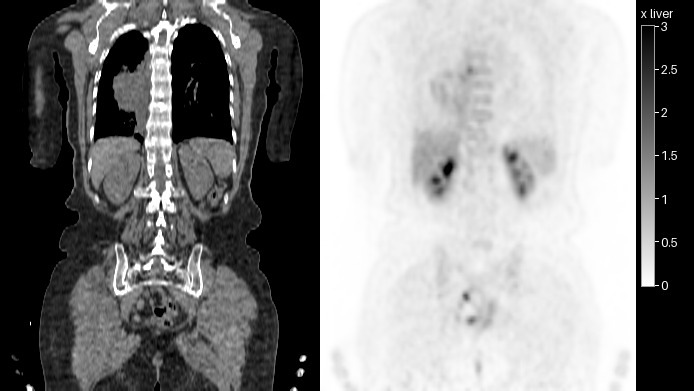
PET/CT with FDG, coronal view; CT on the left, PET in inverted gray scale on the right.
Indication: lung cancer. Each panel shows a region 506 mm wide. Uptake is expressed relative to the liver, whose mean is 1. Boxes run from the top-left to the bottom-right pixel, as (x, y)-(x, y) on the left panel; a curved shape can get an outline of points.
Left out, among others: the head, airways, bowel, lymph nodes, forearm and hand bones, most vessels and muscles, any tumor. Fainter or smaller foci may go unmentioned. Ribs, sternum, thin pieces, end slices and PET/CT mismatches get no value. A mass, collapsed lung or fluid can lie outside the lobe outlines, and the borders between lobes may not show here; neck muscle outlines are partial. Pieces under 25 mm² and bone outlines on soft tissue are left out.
The plane lies in the back part of the trunk.
| Structure | Location | Uptake |
|---|---|---|
| left kidney | (178, 144)-(213, 199) | mean uptake 1.3 times the liver's |
| right kidney | (103, 153)-(139, 202) | mean uptake 1.7 times the liver's |
| liver | (91, 138)-(139, 190) | mean uptake on this slice 1.0 times the whole liver's mean |
| left lower lobe | (172, 28)-(232, 143) | mean uptake 0.3 times the liver's |
| right lower lobe | (94, 47)-(147, 140) | mean uptake 0.6 times the liver's |
| left upper lobe | outline (193, 22) (205, 25) (215, 34) (221, 47) (222, 55) (218, 49) (208, 43) (205, 37) (202, 37) (198, 30) (191, 30) (190, 27) (185, 27) (185, 25) (192, 25) | - |
| right upper lobe | (105, 31)-(147, 62) | mean uptake 0.4 times the liver's |
| spleen | (189, 138)-(232, 177) | mean uptake 0.7 times the liver's |
| left deep back muscles | (166, 206)-(192, 249) and (168, 0)-(183, 21) | mean uptake 0.3 times the liver's |
| right deep back muscles | (124, 213)-(152, 255) and (141, 3)-(160, 24) | mean uptake 0.3 times the liver's |
| left gluteus maximus | (178, 266)-(254, 390) | mean uptake 0.2 times the liver's |
| right gluteus maximus | (72, 266)-(136, 387) | mean uptake 0.3 times the liver's |
| left gluteus medius | (202, 250)-(214, 287) | mean uptake 0.2 times the liver's |
| right gluteus medius | (104, 244)-(115, 281) | mean uptake 0.3 times the liver's |
| left ilium | (187, 244)-(202, 296) | mean uptake 0.5 times the liver's |
| right ilium | (113, 244)-(126, 293) | mean uptake 0.5 times the liver's |
| sacrum | (127, 260)-(188, 290) and (143, 260)-(152, 268) | mean uptake 0.4 times the liver's |
| left scapula | outline (211, 0) (223, 0) (223, 2) (219, 2) (218, 3) (217, 8) (219, 9) (219, 12) (220, 13) (224, 13) (225, 16) (228, 16) (231, 25) (232, 33) (234, 34) (234, 37) (235, 38) (238, 38) (239, 41) (239, 46) (237, 47) (237, 49) (236, 49) (235, 46) (233, 46) (231, 40) (230, 22) (227, 21) (226, 18) (223, 18) (222, 15) (218, 15) (218, 13) (215, 12) (215, 9) (212, 8) (211, 5) (208, 5) (208, 3) (211, 2) | - |
| right scapula | outline (99, 0) (105, 0) (106, 3) (118, 3) (118, 5) (117, 8) (113, 8) (112, 12) (109, 12) (99, 22) (97, 28) (98, 43) (94, 55) (92, 55) (89, 47) (91, 41) (94, 41) (97, 37) (97, 22) (105, 15) (104, 6) and (124, 3)-(127, 5) | - |
| vertebrae (parts of 16 levels) | (163, 0)-(166, 2) and (162, 9)-(165, 18) and (153, 19)-(181, 30) and (153, 31)-(171, 49) and (151, 50)-(168, 65) and (151, 66)-(169, 77) and (152, 78)-(170, 93) and (151, 94)-(170, 108) and (147, 109)-(170, 124) and (145, 125)-(169, 143) and (146, 144)-(171, 162) and (148, 166)-(153, 177) and (167, 166)-(171, 174) and (135, 181)-(160, 212) and (162, 181)-(183, 209) and (146, 203)-(149, 212) and (171, 203)-(175, 212) and (156, 213)-(164, 224) and (155, 228)-(163, 243) and (152, 244)-(161, 252) | mean uptake 0.7 times the liver's |
| right ribs | outline (124, 25) (134, 25) (134, 27) (130, 27) (129, 30) (124, 30) (123, 33) (118, 34) (118, 37) (115, 37) (114, 40) (111, 40) (115, 31) (117, 31) (118, 28) (123, 28) and (144, 31)-(150, 37) and (100, 50)-(107, 62) and (94, 72)-(100, 83) and (93, 88)-(96, 99) and (93, 103)-(95, 115) and (90, 125)-(93, 140) and (88, 160)-(90, 168) | - |
| left ribs | (184, 19)-(194, 24) and (214, 31)-(224, 46) and (172, 31)-(176, 40) and (169, 44)-(172, 52) and (225, 53)-(230, 65) and (230, 75)-(232, 83) and (230, 91)-(232, 102) and (230, 106)-(232, 118) and (233, 131)-(235, 143) and (233, 160)-(235, 171) and (225, 194)-(227, 202) | - |
Increased uptake in or close to the left kidney lies at (189, 153)-(195, 162); peak uptake 2.5 times the liver's mean. On PET there is increased uptake at (112, 178)-(119, 184), (118, 188)-(121, 193) and (122, 160)-(133, 177), in or next to the right kidney (brightest of these: peak above 3 times the liver's mean, the top of the scale).